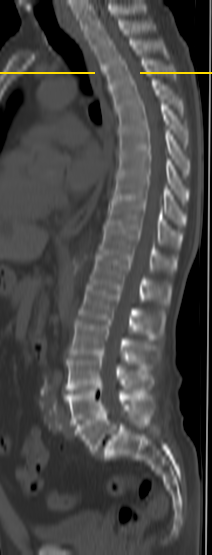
Sagittal CT along the spine; the yellow line, broken over the vertebra, marks the level of the next picture.
The line crosses the T4 vertebral body.
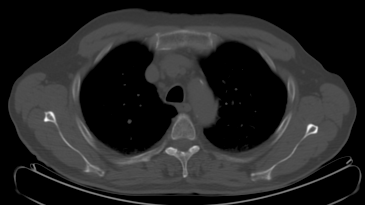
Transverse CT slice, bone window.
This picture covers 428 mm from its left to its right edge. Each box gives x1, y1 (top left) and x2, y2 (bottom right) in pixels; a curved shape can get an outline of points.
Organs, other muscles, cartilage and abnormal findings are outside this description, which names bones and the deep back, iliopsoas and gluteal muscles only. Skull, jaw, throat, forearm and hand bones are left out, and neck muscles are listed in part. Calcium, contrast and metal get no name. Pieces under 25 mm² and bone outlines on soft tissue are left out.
[{"structure": "T4", "location": "x1=171 y1=119 x2=195 y2=139 and outline 197,146 198,150 186,161 186,176 183,176 181,162 175,156 165,152 165,150 173,151 175,149 186,152"}, {"structure": "part of T5", "location": "x1=168 y1=147 x2=174 y2=150"}, {"structure": "left rib 2", "location": "x1=260 y1=51 x2=274 y2=69"}, {"structure": "left rib 3", "location": "x1=287 y1=80 x2=294 y2=100"}, {"structure": "left rib 4", "location": "x1=272 y1=115 x2=290 y2=143"}, {"structure": "left rib 5", "location": "x1=230 y1=158 x2=242 y2=160"}, {"structure": "right rib 2", "location": "x1=94 y1=46 x2=110 y2=62"}, {"structure": "right rib 3", "location": "x1=73 y1=77 x2=79 y2=100"}, {"structure": "right rib 4", "location": "x1=78 y1=121 x2=95 y2=148"}, {"structure": "right rib 5", "location": "x1=126 y1=146 x2=163 y2=162"}, {"structure": "sternum", "location": "x1=155 y1=29 x2=212 y2=49"}, {"structure": "left scapula", "location": "outline 309,123 316,125 317,131 301,140 291,155 273,168 271,178 253,179 251,177 252,172 269,168 285,158 300,141"}, {"structure": "right scapula", "location": "outline 47,111 54,113 64,138 90,163 104,170 102,175 84,170 85,162 80,154 63,140 54,123 44,121"}, {"structure": "left paraspinal muscles", "location": "x1=189 y1=153 x2=217 y2=175"}, {"structure": "right paraspinal muscles", "location": "x1=149 y1=156 x2=180 y2=176"}]